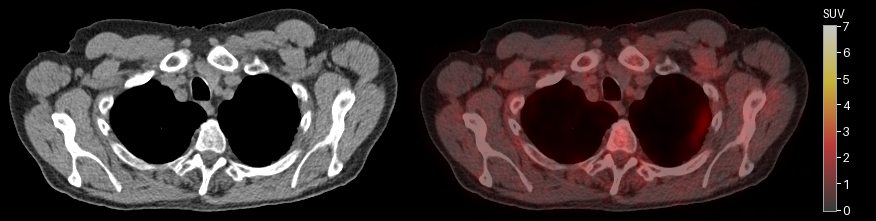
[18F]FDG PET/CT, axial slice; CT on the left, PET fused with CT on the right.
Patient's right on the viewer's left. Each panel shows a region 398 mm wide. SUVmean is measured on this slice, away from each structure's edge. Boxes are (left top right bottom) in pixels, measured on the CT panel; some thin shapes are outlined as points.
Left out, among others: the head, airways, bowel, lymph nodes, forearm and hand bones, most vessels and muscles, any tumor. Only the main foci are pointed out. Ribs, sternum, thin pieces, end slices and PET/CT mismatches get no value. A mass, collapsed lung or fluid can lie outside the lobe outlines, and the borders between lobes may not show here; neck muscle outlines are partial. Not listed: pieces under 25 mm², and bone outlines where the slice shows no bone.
Thoracic level.
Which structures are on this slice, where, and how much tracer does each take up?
| Structure | Location | Uptake |
|---|---|---|
| upper lobe of the left lung | (218 75 299 165) | mean SUV 0.4 |
| upper lobe of the right lung | (112 81 205 162) | mean SUV 0.4 |
| left lobe of the thyroid | (200 67 219 89) | mean SUV 0.7 |
| left paraspinal muscles | (210 172 237 193) | mean SUV 1.0 |
| right paraspinal muscles | (169 171 200 191) | mean SUV 0.9 |
| left clavicle | (209 47 239 70) | mean SUV 1.4 |
| right clavicle | (157 51 189 71) | mean SUV 1.2 |
| left scapula | outline 342,89 350,90 355,98 344,116 344,130 336,148 340,170 329,175 333,149 330,145 318,147 301,165 293,185 299,164 325,137 332,121 333,101 | mean SUV 1.1 |
| right scapula | outline 59,111 73,120 76,141 105,166 118,183 118,189 104,167 88,156 78,157 75,162 80,184 77,186 69,181 72,158 65,146 63,132 52,119 52,114 | mean SUV 0.8 |
| vertebrae (parts of two levels) | (196 120 224 153) and (176 155 201 174) and (214 158 226 165) and (199 166 219 193) and (227 168 241 179) | mean SUV 1.9 |
| right ribs | (126 72 152 88) and (99 98 112 113) and (99 120 109 134) and outline 113,144 125,147 130,154 146,163 171,163 171,166 166,168 156,166 141,170 119,157 and (173 150 192 167) | - |
| left ribs | (244 60 268 74) and (293 84 306 99) and (301 112 309 131) and outline 293,152 295,156 291,163 277,173 242,175 231,165 233,162 245,167 271,166 | - |